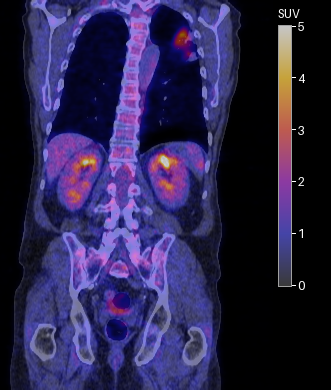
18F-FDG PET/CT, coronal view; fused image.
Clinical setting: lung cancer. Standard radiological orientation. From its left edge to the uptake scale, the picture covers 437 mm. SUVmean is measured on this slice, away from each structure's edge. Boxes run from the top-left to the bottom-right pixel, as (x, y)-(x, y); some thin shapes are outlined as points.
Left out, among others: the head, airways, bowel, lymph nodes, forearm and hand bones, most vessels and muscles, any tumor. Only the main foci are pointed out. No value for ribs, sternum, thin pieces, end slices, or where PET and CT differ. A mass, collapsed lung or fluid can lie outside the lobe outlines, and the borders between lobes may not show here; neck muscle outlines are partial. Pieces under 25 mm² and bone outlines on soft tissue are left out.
The plane lies in the back part of the trunk.
Anatomy and uptake:
- Left kidney: (148, 154)-(188, 207); SUVmean 2.3, above the liver
- Right kidney: (56, 148)-(100, 209); SUVmean 2.1, above the liver
- Liver: (46, 133)-(90, 181); SUVmean 1.7
- Left lower lobe: (140, 60)-(207, 151); SUVmean 0.3, well below the liver
- Right lower lobe: (48, 58)-(123, 149); SUVmean 0.4, well below the liver
- Left upper lobe: (150, 7)-(195, 63) and (187, 60)-(197, 65); SUVmean 0.4, well below the liver
- Right upper lobe: (65, 13)-(127, 74); SUVmean 0.4, well below the liver
- Spleen: (164, 142)-(202, 179); SUVmean 1.3, below the liver
- Aorta: (139, 45)-(158, 89); SUVmean 1.3, below the liver
- Left deep back muscles: (140, 229)-(150, 233)
- Right deep back muscles: (115, 0)-(127, 3)
- Left gluteus maximus: (184, 381)-(191, 389)
- Right gluteus maximus: (27, 277)-(43, 314) and (42, 377)-(54, 389); SUVmean 0.6
- Left gluteus medius: (167, 242)-(207, 325); SUVmean 0.7
- Right gluteus medius: (32, 236)-(67, 323); SUVmean 0.7
- Left gluteus minimus: (172, 306)-(176, 312)
- Right psoas: (100, 167)-(106, 185)
- Left ilium, acetabulum and ischium: outline (165, 232) (175, 234) (168, 249) (165, 266) (170, 313) (169, 325) (161, 337) (154, 355) (146, 363) (136, 365) (135, 356) (143, 342) (147, 322) (158, 301) (158, 294) (151, 286) (151, 276) (155, 269) (151, 257) (153, 256) (153, 249) (164, 237); SUVmean 0.9
- Right ilium and ischium: (62, 232)-(93, 363); SUVmean 1.0
- Sacrum: (82, 247)-(108, 286) and (130, 247)-(154, 284) and (109, 261)-(128, 276); SUVmean 1.4
- Left femur: (182, 326)-(206, 365); SUVmean 0.3
- Right femur: (30, 324)-(55, 361); SUVmean 0.3
- Left scapula: outline (222, 4) (225, 4) (228, 10) (216, 26) (219, 56) (218, 80) (216, 82) (217, 102) (215, 106) (211, 106) (214, 86) (217, 80) (216, 36) (212, 29) (203, 25) (198, 19) (200, 17) (207, 24) (214, 24) (217, 21); SUVmean 1.1
- Right scapula: outline (32, 0) (46, 0) (44, 6) (54, 17) (64, 17) (69, 9) (68, 16) (56, 26) (50, 37) (50, 61) (47, 73) (50, 110) (45, 110) (42, 93) (48, 63) (50, 28) (44, 9) (32, 6); SUVmean 1.1
- Vertebrae (parts of 17 levels): (127, 0)-(142, 5) and (111, 0)-(130, 12) and (139, 0)-(156, 10) and (139, 13)-(146, 18) and (131, 17)-(135, 20) and (130, 21)-(148, 33) and (128, 34)-(147, 46) and (127, 45)-(143, 57) and (123, 56)-(138, 70) and (122, 69)-(136, 81) and (120, 82)-(138, 96) and (117, 97)-(138, 111) and (114, 111)-(139, 126) and (111, 126)-(138, 141) and (109, 142)-(136, 160) and (109, 163)-(135, 175) and (107, 184)-(114, 194) and (129, 184)-(139, 196) and (95, 199)-(117, 228) and outline (129, 199) (133, 199) (139, 208) (148, 206) (150, 210) (150, 213) (132, 211) (130, 228) (128, 228) (123, 215) (123, 210) and (104, 217)-(108, 228) and (133, 219)-(138, 228) and (106, 227)-(117, 243) and (122, 229)-(134, 243) and (101, 232)-(113, 250) and (126, 234)-(139, 250); SUVmean 1.7
- Right ribs: (79, 13)-(90, 23) and (125, 19)-(128, 25) and (73, 28)-(80, 36) and (67, 43)-(74, 51) and (60, 60)-(67, 70) and (58, 79)-(63, 91) and (53, 99)-(59, 110) and (46, 124)-(50, 134) and (44, 148)-(47, 160) and (40, 178)-(44, 188)
- Left ribs: (182, 13)-(191, 21) and (194, 30)-(199, 38) and (197, 47)-(202, 57) and (200, 67)-(205, 78) and (202, 86)-(205, 98) and (203, 109)-(207, 119) and (208, 133)-(211, 143) and (205, 159)-(208, 171) and (202, 189)-(205, 198)
On PET there is increased uptake at (159, 156)-(168, 168), in or next to the left kidney (peak above SUV 5, the top of the scale). On PET there is increased uptake at (81, 159)-(94, 164), in or next to the right kidney (peak above SUV 5, the top of the scale).
Focal uptake in the left lung field, in or next to the left upper lobe, at (175, 30)-(188, 44): peak SUV 3.8 in this picture.